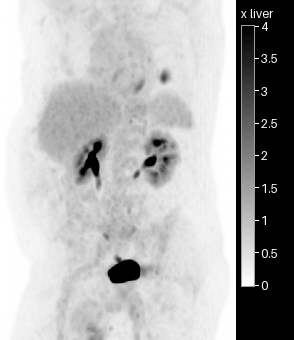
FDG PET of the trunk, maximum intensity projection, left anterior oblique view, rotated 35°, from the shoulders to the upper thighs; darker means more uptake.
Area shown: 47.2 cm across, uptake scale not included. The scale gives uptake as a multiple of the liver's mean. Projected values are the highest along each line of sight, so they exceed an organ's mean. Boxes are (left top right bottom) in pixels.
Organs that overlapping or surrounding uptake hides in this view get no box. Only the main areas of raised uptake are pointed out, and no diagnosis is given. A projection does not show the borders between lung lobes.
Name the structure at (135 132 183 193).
Left kidney, peak above 4 times the liver's mean, the top of the scale.
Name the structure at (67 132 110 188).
Right kidney, peak above 4 times the liver's mean, the top of the scale.
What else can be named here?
Spleen: (143 89 196 140); projected value about 0.9 x the liver's mean
Urinary bladder: (104 259 143 285); peak above 4 times the liver's mean, the top of the scale
Liver: (35 80 125 168); projected value about 1.2 x the liver's mean
Focal uptake over the left upper lobe, at (160 70 168 82): peak uptake 2.9 times the liver's mean.
Further areas of uptake project over the abdomen or pelvis at (141 267 146 275); peak uptake 2.1 times the liver's mean.